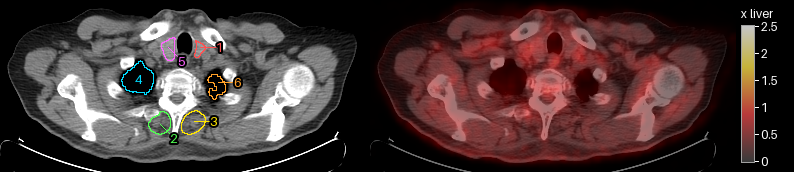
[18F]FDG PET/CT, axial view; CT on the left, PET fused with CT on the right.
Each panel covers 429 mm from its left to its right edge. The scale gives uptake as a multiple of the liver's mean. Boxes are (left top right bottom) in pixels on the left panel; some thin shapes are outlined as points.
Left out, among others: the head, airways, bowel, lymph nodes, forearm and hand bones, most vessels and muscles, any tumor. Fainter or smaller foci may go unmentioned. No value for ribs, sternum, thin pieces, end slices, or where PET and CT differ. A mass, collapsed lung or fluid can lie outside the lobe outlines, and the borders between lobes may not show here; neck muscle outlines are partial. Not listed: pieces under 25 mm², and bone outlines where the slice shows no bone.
Lower neck and top of the chest.
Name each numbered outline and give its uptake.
1: left thyroid lobe
2: right deep back muscles, mean uptake 0.4 times the liver's
3: left deep back muscles, mean uptake 0.4 times the liver's
4: right upper lobe
5: right thyroid lobe, mean uptake 0.7 times the liver's
6: left upper lobe
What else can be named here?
Left clavicle: (202 29 225 49)
Right clavicle: (141 23 168 40)
Left humerus: (280 65 313 101); mean uptake 0.2 times the liver's
Left scapula: (260 84 298 140); mean uptake 0.4 times the liver's
Right scapula: outline 68,75 80,79 90,108 121,118 136,130 117,124 111,119 97,118 91,125 94,138 83,137 85,124 76,112 74,102 58,91 59,83; mean uptake 0.5 times the liver's
Vertebrae (parts of three levels): (165 69 194 82) and outline 167,82 190,85 192,95 198,100 196,105 181,116 175,138 171,137 171,115 159,103 and (145 109 158 117); mean uptake 0.6 times the liver's
Right ribs: (121 58 133 69) and (108 82 121 97) and (132 105 145 115)
Left ribs: (223 69 235 81) and (194 81 202 92) and (221 94 239 104)